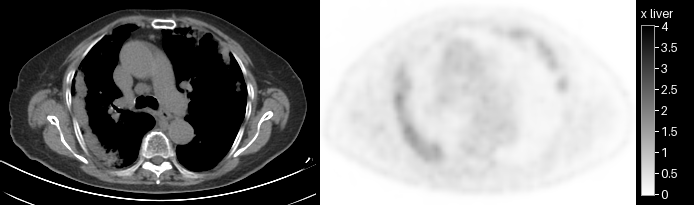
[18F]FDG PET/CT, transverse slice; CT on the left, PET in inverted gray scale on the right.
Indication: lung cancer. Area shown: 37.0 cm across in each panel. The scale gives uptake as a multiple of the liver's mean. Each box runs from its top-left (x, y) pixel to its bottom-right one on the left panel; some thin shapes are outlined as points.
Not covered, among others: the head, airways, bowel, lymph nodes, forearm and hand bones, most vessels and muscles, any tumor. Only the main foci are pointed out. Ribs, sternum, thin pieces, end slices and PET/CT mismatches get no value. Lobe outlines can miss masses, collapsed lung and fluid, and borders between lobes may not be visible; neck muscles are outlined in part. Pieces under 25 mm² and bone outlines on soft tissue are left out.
Thoracic level.
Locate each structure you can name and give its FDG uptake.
[{"structure": "lower lobe of the left lung", "location": "(176, 122) to (239, 171)", "uptake": "about 0.2 x liver"}, {"structure": "upper lobe of the left lung", "location": "(163, 30) to (246, 123)", "uptake": "about 0.2 x liver"}, {"structure": "aorta", "location": "(121, 42) to (151, 76) and (169, 119) to (193, 144)", "uptake": "about 0.7 x liver"}, {"structure": "pulmonary artery", "location": "(154, 60) to (185, 113)"}, {"structure": "left paraspinal muscles", "location": "(162, 171) to (182, 181)"}, {"structure": "right paraspinal muscles", "location": "(133, 170) to (154, 181)"}, {"structure": "left scapula", "location": "(233, 111) to (272, 156)"}, {"structure": "right scapula", "location": "(48, 115) to (87, 162)"}, {"structure": "sternum", "location": "(152, 19) to (175, 28)"}, {"structure": "vertebrae (parts of two levels)", "location": "(144, 132) to (169, 158) and (161, 163) to (169, 165) and (143, 164) to (171, 175)", "uptake": "about 0.6 x liver"}, {"structure": "right ribs", "location": "(83, 39) to (99, 56) and (67, 72) to (73, 82) and (66, 91) to (70, 108) and (74, 123) to (86, 151) and outline (140, 154) (144, 155) (144, 158) (130, 174) (116, 175) (101, 171) (102, 168) (112, 171) (125, 171) (139, 160)"}, {"structure": "left ribs", "location": "(235, 57) to (245, 73) and (248, 85) to (253, 98) and (245, 104) to (250, 118) and (230, 130) to (242, 153) and (172, 159) to (196, 177)"}]
A focus of increased uptake lies in the chest, right of the midline, at (76, 94) to (81, 105); up to 1.6 x liver. There is a focus of increased uptake in the chest, right of the midline (up to 1.6 x liver), at (85, 126) to (96, 144).